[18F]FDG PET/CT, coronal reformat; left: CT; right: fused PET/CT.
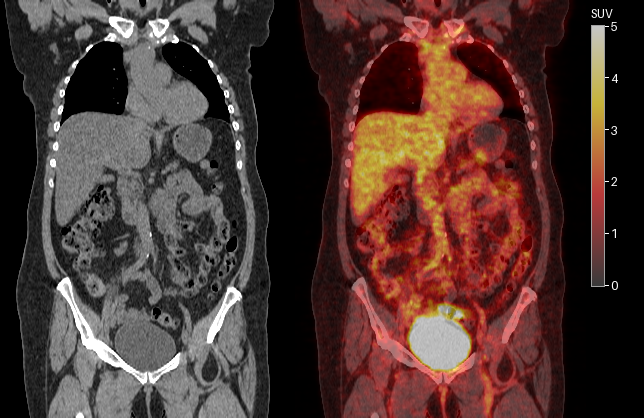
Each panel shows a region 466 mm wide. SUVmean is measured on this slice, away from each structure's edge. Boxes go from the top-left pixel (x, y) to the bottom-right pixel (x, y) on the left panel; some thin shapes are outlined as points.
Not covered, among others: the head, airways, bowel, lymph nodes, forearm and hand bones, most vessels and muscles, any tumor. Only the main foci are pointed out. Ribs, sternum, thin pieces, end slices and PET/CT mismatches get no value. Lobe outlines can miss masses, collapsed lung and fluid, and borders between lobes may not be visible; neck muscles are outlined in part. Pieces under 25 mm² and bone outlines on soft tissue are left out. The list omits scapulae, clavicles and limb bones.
The plane lies in the middle of the trunk.
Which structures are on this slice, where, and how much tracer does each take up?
On this slice:
- Gallbladder: (100, 174) to (111, 183)
- Liver: (55, 112) to (170, 226); SUVmean 3.0
- Left lower lobe: (224, 116) to (227, 121)
- Right lower lobe: (61, 111) to (78, 123)
- Right middle lobe: (64, 86) to (126, 111); SUVmean 0.5
- Left upper lobe: outline (170, 43) (172, 45) (177, 43) (188, 45) (207, 62) (207, 66) (223, 94) (223, 104) (227, 111) (225, 117) (206, 115) (210, 108) (210, 101) (205, 94) (192, 80) (179, 74) (163, 57) (163, 47); SUVmean 0.6
- Right upper lobe: (67, 43) to (126, 87); SUVmean 0.7
- Pancreas: (127, 180) to (143, 200) and (167, 161) to (178, 171); SUVmean 2.1
- Stomach: (173, 124) to (211, 162); SUVmean 1.0
- Myocardium: outline (181, 81) (190, 82) (204, 94) (207, 99) (207, 110) (195, 121) (170, 123) (161, 115) (159, 105) (175, 118) (189, 118) (196, 114) (202, 106) (200, 97) (190, 87) (179, 87) (172, 93) (166, 91) (169, 84); SUVmean 1.9
- Right atrium: (125, 86) to (158, 121); SUVmean 2.5
- Left ventricle: (158, 88) to (201, 117); SUVmean 2.4
- Aorta: (130, 47) to (160, 100) and (138, 204) to (152, 246); SUVmean 2.8
- Left iliac or femoral artery: (181, 306) to (190, 327) and (150, 247) to (153, 254)
- Right iliac or femoral artery: outline (144, 247) (148, 247) (148, 258) (124, 280) (124, 272) (128, 266) (138, 260) and (112, 302) to (115, 312); SUVmean 2.7
- Left iliac or femoral vein: (181, 328) to (187, 344)
- Right iliac or femoral vein: (110, 315) to (115, 329)
- Inferior vena cava: (134, 118) to (146, 126)
- Portal and splenic vein: (110, 163) to (134, 175) and (161, 167) to (167, 173)
- Pulmonary artery: (154, 64) to (170, 81); SUVmean 2.6
- Left gluteus medius: (228, 306) to (240, 344); SUVmean 0.8
- Right gluteus medius: (48, 294) to (64, 355); SUVmean 0.8
- Left gluteus minimus: (218, 313) to (234, 346); SUVmean 0.9
- Right gluteus minimus: (65, 304) to (76, 346); SUVmean 1.1
- Left iliopsoas: outline (222, 296) (220, 312) (206, 334) (212, 365) (211, 368) (208, 368) (208, 364) (205, 363) (200, 369) (200, 376) (197, 376) (196, 356) (191, 351) (188, 342) (186, 317) (188, 317) (189, 327) (192, 328) (201, 317) (218, 303); SUVmean 1.1
- Right iliopsoas: (75, 296) to (113, 340) and (78, 364) to (93, 387); SUVmean 1.0
- Left hip bone: outline (228, 287) (233, 287) (239, 292) (239, 301) (237, 299) (226, 309) (219, 329) (215, 332) (211, 342) (208, 342) (208, 332) (221, 312) and outline (175, 354) (178, 354) (176, 366) (163, 372) (157, 380) (151, 383) (149, 381) (149, 371) (164, 366) (175, 357); SUVmean 1.6
- Right hip bone: outline (64, 277) (67, 277) (69, 281) (74, 303) (94, 340) (104, 343) (128, 366) (146, 373) (146, 381) (142, 383) (121, 366) (112, 365) (104, 361) (93, 348) (87, 348) (83, 344) (72, 309) (61, 292) (57, 290) (58, 283); SUVmean 1.3
- Sternum: (149, 32) to (153, 36)
- Right ribs: (104, 34) to (118, 42) and (86, 45) to (92, 51) and (72, 62) to (78, 68) and (65, 77) to (69, 83) and (60, 90) to (64, 96) and (58, 105) to (62, 113) and (54, 122) to (58, 130) and (53, 142) to (57, 149) and (51, 159) to (54, 166) and (48, 180) to (52, 186)
- Left ribs: (170, 36) to (178, 42) and (193, 45) to (197, 51) and (208, 60) to (211, 66) and (216, 75) to (221, 83) and (224, 90) to (227, 96) and (228, 105) to (232, 111) and (232, 122) to (237, 130) and (236, 141) to (239, 149) and (237, 161) to (240, 168)
There is increased uptake at (114, 306) to (174, 368) and (158, 311) to (167, 318) (brightest of these: peak above SUV 5, the top of the scale).